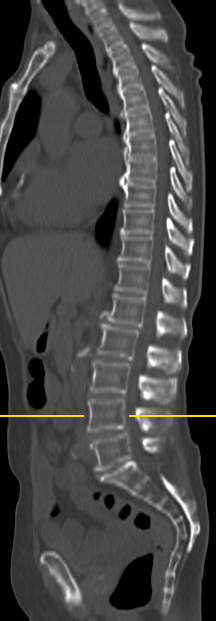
The yellow line on this side view shows where the following axial slice lies.
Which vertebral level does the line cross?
The line runs through the body of L4.
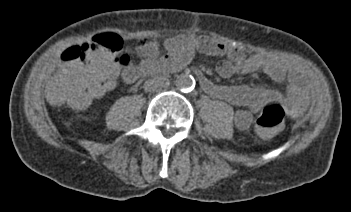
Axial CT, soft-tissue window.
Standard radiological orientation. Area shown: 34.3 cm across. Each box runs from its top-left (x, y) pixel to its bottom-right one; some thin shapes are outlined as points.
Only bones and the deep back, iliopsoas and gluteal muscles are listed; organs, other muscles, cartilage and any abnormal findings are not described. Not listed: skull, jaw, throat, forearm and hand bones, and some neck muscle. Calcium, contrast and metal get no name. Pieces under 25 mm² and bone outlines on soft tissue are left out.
Labeled structures:
- L4 vertebra: outline (162, 93) (180, 94) (192, 108) (192, 121) (187, 127) (154, 125) (167, 140) (186, 131) (186, 136) (170, 146) (166, 176) (159, 175) (164, 164) (161, 143) (137, 133) (127, 133) (144, 124) (151, 100)
- Left ilium: (261, 142) to (289, 159)
- Left deep back muscles: (171, 146) to (227, 189)
- Right deep back muscles: (105, 142) to (160, 185)
- Left psoas: (199, 99) to (230, 138)
- Right psoas: (107, 96) to (143, 128)